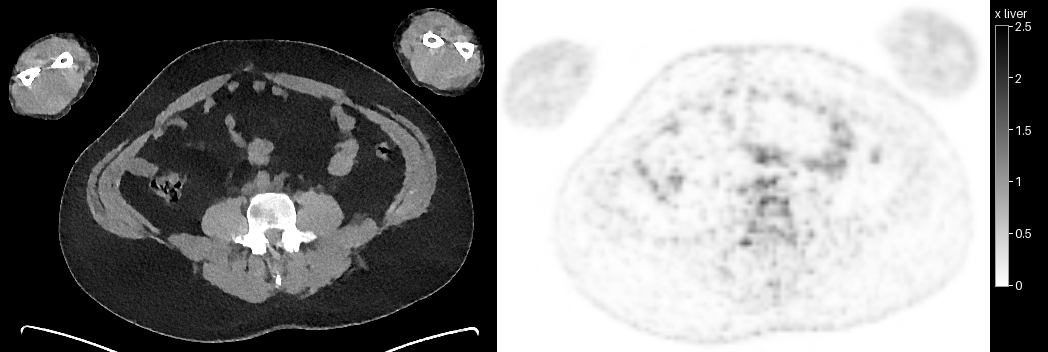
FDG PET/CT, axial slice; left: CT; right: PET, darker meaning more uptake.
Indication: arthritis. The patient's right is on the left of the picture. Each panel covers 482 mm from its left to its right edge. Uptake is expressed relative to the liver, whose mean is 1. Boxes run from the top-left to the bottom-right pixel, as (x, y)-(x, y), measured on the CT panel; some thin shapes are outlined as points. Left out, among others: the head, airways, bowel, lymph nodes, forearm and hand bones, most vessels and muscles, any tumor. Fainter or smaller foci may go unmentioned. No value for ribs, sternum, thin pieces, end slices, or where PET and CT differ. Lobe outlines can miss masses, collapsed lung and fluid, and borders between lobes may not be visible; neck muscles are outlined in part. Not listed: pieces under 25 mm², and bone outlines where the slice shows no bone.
Abdominal level.
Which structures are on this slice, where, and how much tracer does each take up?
Left common iliac artery: (273, 175)-(283, 187). The right common iliac artery is at (256, 172)-(269, 184). The left common iliac vein is at (259, 184)-(269, 189). Right common iliac vein at (243, 181)-(257, 194). The left deep back muscles are at (284, 241)-(346, 292), mean uptake 0.2 times the liver's. The right deep back muscles are at (206, 248)-(271, 300), mean uptake 0.2 times the liver's. Left psoas (296, 192)-(340, 232): mean uptake 0.2 times the liver's. Right psoas, (204, 199)-(245, 237), mean uptake 0.2 times the liver's. The vertebrae (parts of two levels) are at (236, 194)-(313, 252) and (259, 244)-(264, 252) and (285, 244)-(292, 251), mean uptake 0.7 times the liver's.